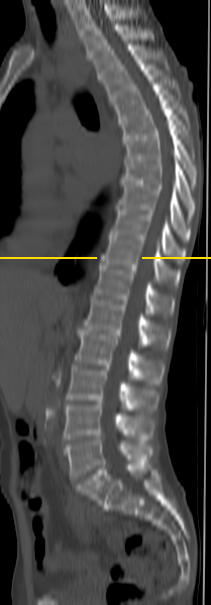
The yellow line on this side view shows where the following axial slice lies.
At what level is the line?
The line runs through the body of T11.
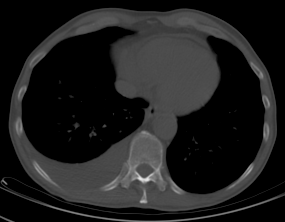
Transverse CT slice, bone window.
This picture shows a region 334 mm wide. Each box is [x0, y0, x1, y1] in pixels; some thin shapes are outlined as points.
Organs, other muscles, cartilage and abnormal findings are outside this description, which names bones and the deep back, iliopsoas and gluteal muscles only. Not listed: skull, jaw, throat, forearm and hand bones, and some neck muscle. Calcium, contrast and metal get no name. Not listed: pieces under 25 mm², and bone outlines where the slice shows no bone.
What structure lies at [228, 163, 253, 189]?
Left rib 10.
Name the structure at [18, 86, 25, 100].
Right rib 8.
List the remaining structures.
Right rib 10: [33, 161, 56, 185]
T11: [122, 132, 165, 190]
Left rib 9: [263, 123, 268, 141]
Right paraspinal muscles: [103, 186, 139, 201]
Part of T10: [140, 191, 146, 203]
Left rib 8: [262, 95, 269, 109]
Left rib 7: [250, 62, 262, 78]
Left rib 11: [165, 175, 184, 194]
Right rib 9: [16, 118, 21, 135]
Left paraspinal muscles: [148, 187, 188, 204]
Right rib 11: [100, 165, 125, 190]
Right rib 7: [30, 54, 43, 67]